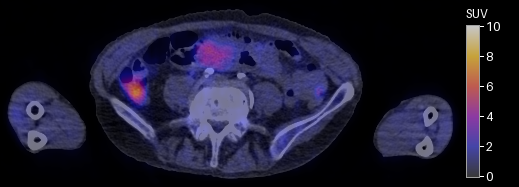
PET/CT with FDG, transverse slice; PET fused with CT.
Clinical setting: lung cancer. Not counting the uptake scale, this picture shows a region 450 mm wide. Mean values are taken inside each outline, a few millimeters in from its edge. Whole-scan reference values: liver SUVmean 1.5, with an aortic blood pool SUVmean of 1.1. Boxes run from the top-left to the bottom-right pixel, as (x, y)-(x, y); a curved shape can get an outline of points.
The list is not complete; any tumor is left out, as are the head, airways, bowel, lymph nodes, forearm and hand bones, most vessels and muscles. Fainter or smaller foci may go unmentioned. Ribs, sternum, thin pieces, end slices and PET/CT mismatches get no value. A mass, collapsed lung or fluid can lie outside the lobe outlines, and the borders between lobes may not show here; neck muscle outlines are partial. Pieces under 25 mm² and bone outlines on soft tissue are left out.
Lower abdomen, at the iliac crests.
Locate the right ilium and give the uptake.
Outline (110, 96) (117, 97) (152, 127) (155, 134) (152, 140) (148, 140) (137, 127) (116, 112) (108, 98); SUVmean 1.1.
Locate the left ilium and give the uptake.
Outline (347, 81) (354, 87) (351, 98) (302, 130) (281, 157) (273, 160) (270, 145) (276, 134) (288, 125) (317, 114); SUVmean 1.4.
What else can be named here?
Left gluteus medius: outline (335, 111) (334, 118) (318, 135) (306, 143) (295, 144) (296, 139) (302, 133) (318, 124) (327, 114)
Left iliacus: (285, 117)-(300, 123)
Right common iliac vein: (196, 78)-(210, 88)
Right deep back muscles: (156, 134)-(209, 167); SUVmean 0.7
Right common iliac artery: (204, 68)-(212, 75)
Vertebrae (parts of two levels): outline (207, 87) (235, 88) (244, 94) (250, 91) (252, 106) (247, 108) (246, 118) (264, 128) (248, 127) (241, 135) (230, 130) (220, 142) (215, 166) (210, 164) (213, 145) (206, 130) (202, 129) (196, 138) (186, 124) (170, 124) (186, 117) (196, 94) and (199, 131)-(206, 138) and (228, 134)-(235, 140); SUVmean 1.0
Left common iliac artery: (238, 73)-(247, 81)
Left psoas: (255, 82)-(280, 113); SUVmean 1.0
Right psoas: (164, 76)-(190, 107); SUVmean 0.9
Left common iliac vein: (215, 76)-(227, 83)
Urinary bladder: (205, 46)-(225, 56)
Left deep back muscles: (222, 144)-(267, 170); SUVmean 0.8
There is also increased uptake at (125, 80)-(143, 100) (peak SUV 6.9 in this picture), outside the named organs.